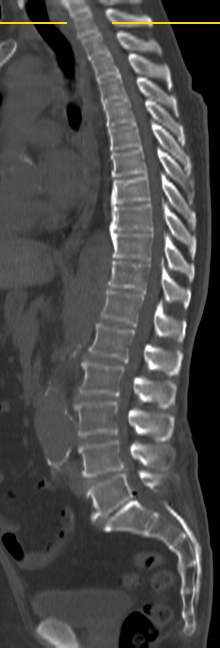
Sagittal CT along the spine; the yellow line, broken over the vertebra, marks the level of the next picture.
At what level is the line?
The line crosses the T1 vertebral body.
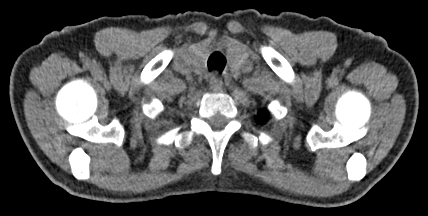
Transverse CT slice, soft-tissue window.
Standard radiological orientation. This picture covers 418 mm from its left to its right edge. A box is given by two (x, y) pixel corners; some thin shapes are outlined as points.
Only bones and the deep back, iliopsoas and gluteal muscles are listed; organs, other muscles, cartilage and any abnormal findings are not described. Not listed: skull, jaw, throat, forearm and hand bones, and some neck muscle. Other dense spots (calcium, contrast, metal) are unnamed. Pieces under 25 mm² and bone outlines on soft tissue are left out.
| Structure | Location |
|---|---|
| T1 vertebra | outline (196, 121) (203, 122) (215, 133) (223, 131) (231, 122) (240, 124) (224, 145) (218, 173) (211, 172) (213, 153) (207, 137) (192, 126) and (199, 94)-(237, 116) |
| part of T2 | (175, 131)-(192, 147) and (244, 133)-(257, 146) |
| left 1st rib | (269, 102)-(285, 118) |
| left 2nd rib | (258, 133)-(271, 143) |
| right 1st rib | (144, 100)-(162, 118) |
| right 2nd rib | (157, 127)-(179, 143) |
| left clavicle | (259, 45)-(292, 81) |
| right clavicle | (141, 49)-(174, 83) |
| left humerus | (335, 91)-(369, 127) |
| right humerus | (56, 80)-(96, 123) |
| left scapula | (307, 121)-(368, 149) and (346, 152)-(365, 180) |
| right scapula | (64, 114)-(123, 179) |
| left deep back muscles | (226, 140)-(253, 168) |
| right deep back muscles | (181, 139)-(209, 167) |